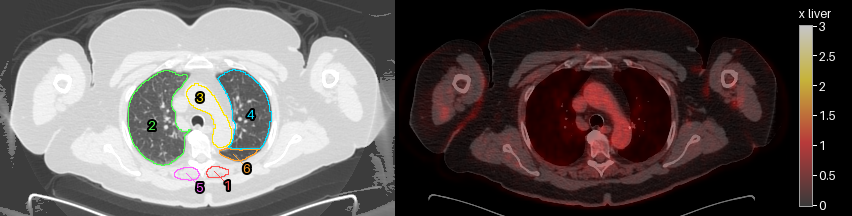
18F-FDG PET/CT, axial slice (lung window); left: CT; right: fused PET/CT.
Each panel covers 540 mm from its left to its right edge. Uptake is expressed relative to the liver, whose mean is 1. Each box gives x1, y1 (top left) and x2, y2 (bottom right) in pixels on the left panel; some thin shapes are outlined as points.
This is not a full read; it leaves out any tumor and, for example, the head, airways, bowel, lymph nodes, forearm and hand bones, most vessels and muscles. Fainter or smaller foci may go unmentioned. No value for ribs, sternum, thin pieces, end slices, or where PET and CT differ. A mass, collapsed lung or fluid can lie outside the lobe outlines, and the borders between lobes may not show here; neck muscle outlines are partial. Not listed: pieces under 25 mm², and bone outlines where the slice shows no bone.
The slice passes through the chest.
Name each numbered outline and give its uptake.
1: left deep back muscles, mean uptake 0.4 times the liver's
2: right upper lobe, mean uptake 0.3 times the liver's
3: aorta, mean uptake 0.9 times the liver's
4: left upper lobe, mean uptake 0.3 times the liver's
5: right deep back muscles, mean uptake 0.4 times the liver's
6: left lower lobe
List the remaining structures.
Left humerus: x1=322 y1=69 x2=338 y2=87; mean uptake 0.4 times the liver's
Right humerus: x1=53 y1=74 x2=71 y2=92; mean uptake 0.3 times the liver's
Left scapula: outline 296,134 300,137 300,139 297,142 292,143 287,148 282,157 276,162 265,166 266,163 272,162 280,157 292,137
Right scapula: outline 106,144 111,146 126,168 131,171 137,171 139,174 133,174 129,172 121,165 118,159 111,152 105,151 104,146
Sternum: x1=185 y1=56 x2=212 y2=67
Vertebra: x1=191 y1=136 x2=210 y2=157 and x1=189 y1=160 x2=213 y2=175; mean uptake 0.7 times the liver's
Right ribs: x1=157 y1=62 x2=168 y2=69 and x1=126 y1=86 x2=134 y2=101 and x1=122 y1=122 x2=131 y2=149
Left ribs: x1=228 y1=61 x2=244 y2=68 and x1=260 y1=79 x2=270 y2=95 and x1=268 y1=122 x2=275 y2=148